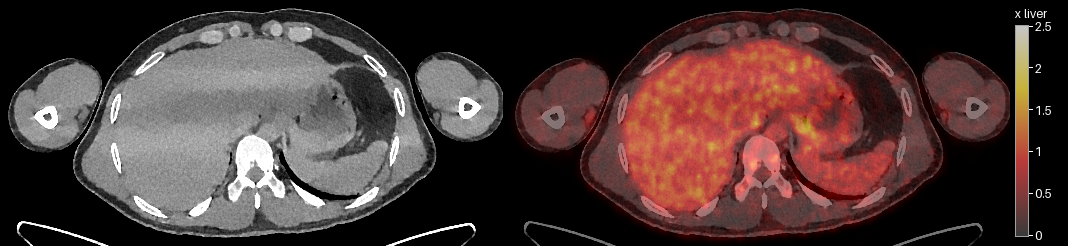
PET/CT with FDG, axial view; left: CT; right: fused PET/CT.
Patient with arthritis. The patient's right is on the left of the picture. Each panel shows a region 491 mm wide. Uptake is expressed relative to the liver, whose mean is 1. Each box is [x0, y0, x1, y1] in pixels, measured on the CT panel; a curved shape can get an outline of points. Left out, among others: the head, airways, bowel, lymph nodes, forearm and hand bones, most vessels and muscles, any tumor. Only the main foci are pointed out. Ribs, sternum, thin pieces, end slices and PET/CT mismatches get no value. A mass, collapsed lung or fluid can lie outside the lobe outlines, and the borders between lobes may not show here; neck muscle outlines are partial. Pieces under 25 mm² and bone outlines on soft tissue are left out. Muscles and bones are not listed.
Lower chest and upper abdomen.
The liver is at [117, 38, 331, 208], here 1.0 times the whole liver's mean. The lower lobe of the left lung is at outline 281,155 286,166 298,180 308,184 321,194 351,197 324,199 310,193 293,182 286,166 279,157. Spleen, [287, 140, 388, 193], about 0.8 x liver. Stomach with its contents [278, 74, 355, 154]: about 0.8 x liver. The aorta is at [260, 123, 280, 140], about 0.7 x liver. IVC at [229, 127, 239, 134].